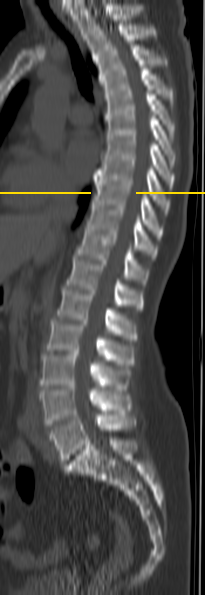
The yellow line on this side view shows where the following axial slice lies.
The line crosses the T9 vertebral body.
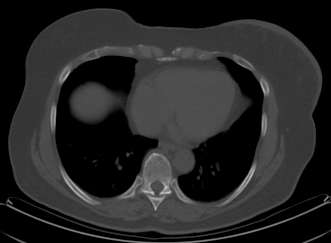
Axial CT, bone window.
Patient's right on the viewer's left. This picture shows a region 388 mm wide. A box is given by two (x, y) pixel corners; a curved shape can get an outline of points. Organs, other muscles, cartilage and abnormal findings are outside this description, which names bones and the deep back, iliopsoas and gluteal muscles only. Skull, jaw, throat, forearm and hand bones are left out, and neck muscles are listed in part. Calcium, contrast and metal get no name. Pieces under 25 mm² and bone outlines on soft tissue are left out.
Anatomy:
Part of T8: (150, 196)-(164, 209)
T9 vertebra: (139, 153)-(171, 194)
Left 5th rib: (242, 60)-(253, 69)
Left 6th rib: (260, 79)-(268, 96)
Left 7th rib: (261, 114)-(266, 136)
Left 8th rib: outline (254, 163) (255, 168) (252, 175) (242, 190) (232, 200) (222, 206) (218, 206) (226, 201) (241, 185)
Left 9th rib: (171, 179)-(194, 203)
Right 5th rib: (83, 51)-(94, 59)
Right 6th rib: (59, 66)-(69, 84)
Right 7th rib: (51, 104)-(55, 133)
Right 8th rib: outline (60, 169) (64, 171) (67, 177) (84, 194) (99, 204) (91, 204) (73, 191) (63, 178)
Right 9th rib: (117, 177)-(142, 199)
Sternum: (163, 58)-(169, 60)
Left deep back muscles: (159, 199)-(197, 219)
Right deep back muscles: (111, 198)-(151, 215)